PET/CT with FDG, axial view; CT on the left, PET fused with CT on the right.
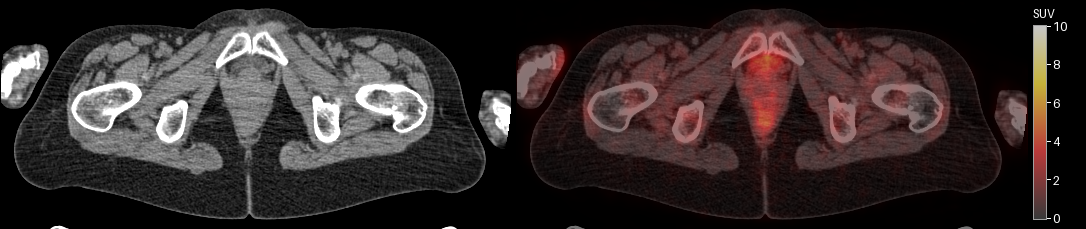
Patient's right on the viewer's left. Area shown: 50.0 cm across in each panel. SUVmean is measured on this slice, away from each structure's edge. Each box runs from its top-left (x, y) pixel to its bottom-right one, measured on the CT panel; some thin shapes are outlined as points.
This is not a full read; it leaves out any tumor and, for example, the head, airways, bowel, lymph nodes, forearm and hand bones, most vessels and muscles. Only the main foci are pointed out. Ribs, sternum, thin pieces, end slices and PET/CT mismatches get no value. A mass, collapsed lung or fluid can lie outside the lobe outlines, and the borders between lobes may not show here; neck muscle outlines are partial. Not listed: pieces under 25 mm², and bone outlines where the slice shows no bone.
The slice passes through the pelvis.
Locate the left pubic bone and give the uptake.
At (252, 30) to (287, 64); SUVmean about 1.6.
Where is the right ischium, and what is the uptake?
At (157, 100) to (187, 143); SUVmean about 1.6.
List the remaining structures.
Right pubic bone: (215, 31) to (250, 69); SUVmean about 2.0
Left gluteus maximus: (283, 131) to (405, 169); SUVmean about 0.6
Left iliopsoas: (352, 54) to (387, 78); SUVmean about 1.2
Left femur: (355, 83) to (426, 132); SUVmean about 0.7
Right iliopsoas: (120, 54) to (148, 76); SUVmean about 1.1
Urinary bladder: (238, 57) to (267, 67)
Right gluteus maximus: (78, 130) to (219, 172); SUVmean about 0.6
Left ischium: (312, 96) to (339, 143); SUVmean about 1.4
Right femur: (71, 81) to (141, 131); SUVmean about 0.8
There is increased uptake outside the named organs at (243, 111) to (253, 126) (peak SUV 4.7 in this picture).